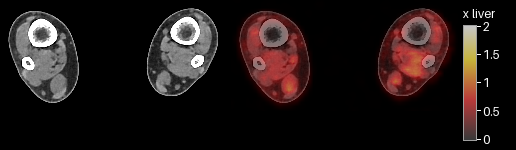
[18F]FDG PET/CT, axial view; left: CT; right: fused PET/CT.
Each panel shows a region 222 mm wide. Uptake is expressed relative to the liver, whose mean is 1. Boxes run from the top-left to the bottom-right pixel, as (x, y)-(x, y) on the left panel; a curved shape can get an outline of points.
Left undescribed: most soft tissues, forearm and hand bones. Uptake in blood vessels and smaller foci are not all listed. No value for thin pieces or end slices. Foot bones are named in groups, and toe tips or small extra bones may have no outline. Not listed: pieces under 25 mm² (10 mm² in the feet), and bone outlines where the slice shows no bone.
Lower legs.
Left fibula at (191, 55)-(204, 68). Right fibula: (22, 56)-(34, 69). The left tibia is at (170, 17)-(199, 45), mean uptake 0.1 times the liver's. The right tibia is at (28, 18)-(57, 46), mean uptake 0.1 times the liver's.
A focus of increased uptake lies in the left lower leg, next to the left fibula, at (173, 52)-(190, 75); peak uptake 1.0 times the liver's mean. Blood vessels and other physiologic uptake can look like this, as can disease.